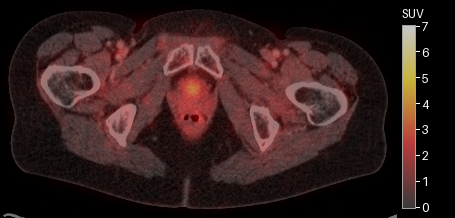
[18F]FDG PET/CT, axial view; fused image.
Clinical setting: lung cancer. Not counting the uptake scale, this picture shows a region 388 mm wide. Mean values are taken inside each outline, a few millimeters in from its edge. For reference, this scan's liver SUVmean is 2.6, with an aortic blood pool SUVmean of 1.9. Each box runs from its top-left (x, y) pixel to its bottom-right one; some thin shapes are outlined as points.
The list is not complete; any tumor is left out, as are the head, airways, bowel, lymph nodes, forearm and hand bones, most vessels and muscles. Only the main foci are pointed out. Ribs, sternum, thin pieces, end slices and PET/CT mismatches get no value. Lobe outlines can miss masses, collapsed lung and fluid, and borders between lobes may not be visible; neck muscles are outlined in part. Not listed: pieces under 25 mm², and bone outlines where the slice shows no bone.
Pelvic level.
| Structure | Location | Uptake |
|---|---|---|
| bladder | (188, 77) to (198, 82) | - |
| left gluteus maximus | (215, 130) to (337, 183) | mean SUV 0.6 |
| right gluteus maximus | (58, 113) to (162, 175) | mean SUV 0.5 |
| left iliopsoas muscle | (283, 58) to (306, 77) | mean SUV 1.1 |
| right iliopsoas muscle | (89, 51) to (109, 70) | mean SUV 1.0 |
| left ischium | (250, 105) to (279, 151) | mean SUV 1.0 |
| left pubis | (195, 44) to (222, 78) | mean SUV 1.0 |
| right ischium | (106, 104) to (135, 144) | mean SUV 1.1 |
| right pubis | (163, 42) to (192, 75) | mean SUV 1.3 |
| left femur | (284, 81) to (346, 125) | mean SUV 0.5 |
| right femur | (41, 65) to (100, 106) | mean SUV 0.6 |